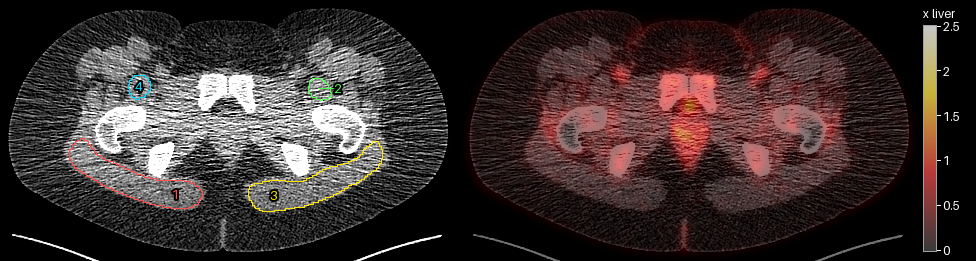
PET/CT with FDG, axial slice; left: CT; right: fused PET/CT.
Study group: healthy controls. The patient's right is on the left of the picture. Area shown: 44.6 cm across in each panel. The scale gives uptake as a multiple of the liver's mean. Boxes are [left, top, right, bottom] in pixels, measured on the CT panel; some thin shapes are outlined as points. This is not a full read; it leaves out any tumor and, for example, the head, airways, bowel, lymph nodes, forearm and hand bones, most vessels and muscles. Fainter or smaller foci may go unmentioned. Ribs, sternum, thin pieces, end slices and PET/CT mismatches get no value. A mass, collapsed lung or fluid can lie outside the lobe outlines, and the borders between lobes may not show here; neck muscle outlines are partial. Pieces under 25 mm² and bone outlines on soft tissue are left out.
Pelvic level.
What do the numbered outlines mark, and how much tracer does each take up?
1: right gluteus maximus, about 0.2 x liver
2: left iliopsoas muscle, about 0.3 x liver
3: left gluteus maximus, about 0.2 x liver
4: right iliopsoas muscle, about 0.2 x liver
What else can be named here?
Right femoral vein: [160, 69, 167, 76]
Left pubis: [229, 75, 256, 113]; about 0.8 x liver
Left ischium: [280, 141, 308, 176]; about 0.6 x liver
Right pubis: [195, 74, 225, 110]; about 0.9 x liver
Right ischium: [148, 141, 173, 177]; about 0.6 x liver
Left femur: [310, 104, 365, 152]; about 0.3 x liver
Right femur: [95, 105, 146, 152]; about 0.3 x liver